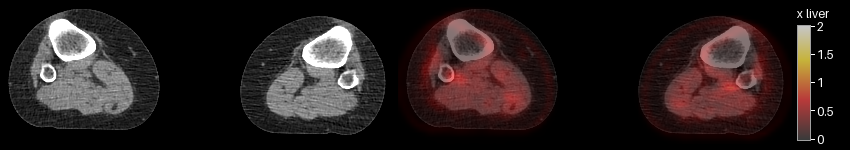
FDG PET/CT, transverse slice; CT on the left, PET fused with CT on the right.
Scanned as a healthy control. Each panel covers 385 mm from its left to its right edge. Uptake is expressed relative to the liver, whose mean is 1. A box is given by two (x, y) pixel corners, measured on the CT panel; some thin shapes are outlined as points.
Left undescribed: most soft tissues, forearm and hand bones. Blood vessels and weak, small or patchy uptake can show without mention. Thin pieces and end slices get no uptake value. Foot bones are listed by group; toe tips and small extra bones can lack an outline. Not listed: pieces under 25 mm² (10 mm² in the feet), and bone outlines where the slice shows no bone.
Lower legs.
[{"structure": "left fibula", "location": "(338, 72)-(357, 88)", "uptake": "mean uptake 0.3 times the liver's"}, {"structure": "right fibula", "location": "(40, 65)-(55, 82)"}, {"structure": "left tibia", "location": "(302, 26)-(351, 68)", "uptake": "mean uptake 0.1 times the liver's"}, {"structure": "right tibia", "location": "(49, 19)-(95, 61)", "uptake": "mean uptake 0.2 times the liver's"}]